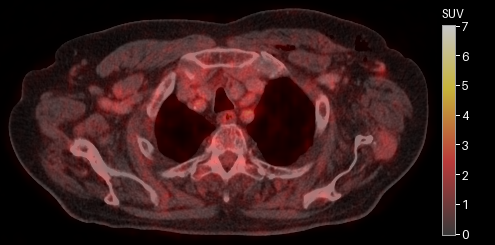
18F-FDG PET/CT, axial slice; PET fused with CT.
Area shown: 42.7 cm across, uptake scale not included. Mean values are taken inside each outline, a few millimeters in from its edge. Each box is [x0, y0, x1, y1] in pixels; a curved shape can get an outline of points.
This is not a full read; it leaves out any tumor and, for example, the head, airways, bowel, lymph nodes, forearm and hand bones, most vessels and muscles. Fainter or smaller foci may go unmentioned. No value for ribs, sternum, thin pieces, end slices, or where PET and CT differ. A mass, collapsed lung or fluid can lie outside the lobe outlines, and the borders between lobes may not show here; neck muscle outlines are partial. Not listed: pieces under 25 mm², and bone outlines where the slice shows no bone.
Level of the thoracic inlet.
[{"structure": "left upper lobe", "location": "[248, 80, 314, 163]", "uptake": "SUVmean 0.5"}, {"structure": "right upper lobe", "location": "[156, 97, 212, 160]", "uptake": "SUVmean 0.6"}, {"structure": "left thyroid lobe", "location": "[229, 83, 243, 98]"}, {"structure": "right thyroid lobe", "location": "[198, 86, 212, 99]"}, {"structure": "left deep back muscles", "location": "[232, 175, 266, 203]", "uptake": "SUVmean 0.8"}, {"structure": "right deep back muscles", "location": "[187, 175, 220, 202]", "uptake": "SUVmean 1.0"}, {"structure": "right clavicle", "location": "[184, 67, 194, 78]"}, {"structure": "left scapula", "location": "outline 359,135 370,135 372,140 357,147 354,164 335,181 334,189 339,197 333,200 318,197 306,205 304,196 308,192 327,185 350,167 355,158 355,138"}, {"structure": "right scapula", "location": "outline 77,138 89,141 112,168 129,172 149,185 157,195 157,204 151,201 150,193 142,184 120,175 110,179 118,203 106,202 110,190 106,181 85,157 70,150", "uptake": "SUVmean 1.2"}, {"structure": "sternum", "location": "[185, 48, 256, 67]"}, {"structure": "vertebrae (parts of two levels)", "location": "[210, 124, 246, 152] and [192, 153, 263, 179] and [224, 192, 227, 200]", "uptake": "SUVmean 1.7"}, {"structure": "right ribs", "location": "outline 172,73 174,82 171,92 161,101 157,114 152,119 148,116 148,104 152,102 162,81 and [138, 138, 152, 159] and outline 207,148 209,149 207,156 200,160 186,176 178,174 164,176 162,174 185,161 201,156"}, {"structure": "left ribs", "location": "[262, 53, 287, 77] and [316, 95, 328, 131] and outline 251,157 266,165 290,170 300,169 309,164 309,166 298,176 268,177 263,168 253,162"}]